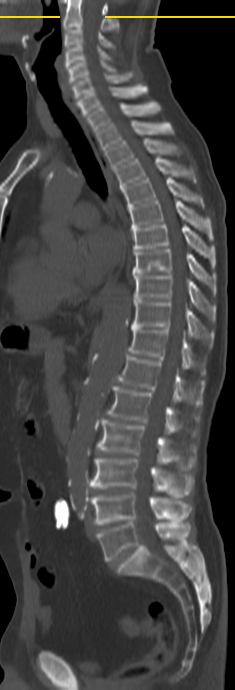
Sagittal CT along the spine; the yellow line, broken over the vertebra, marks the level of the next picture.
Level: C2.
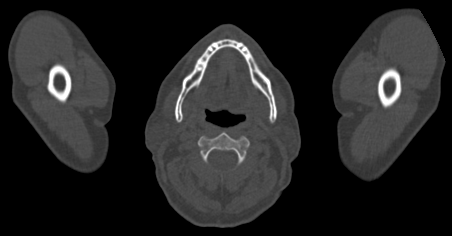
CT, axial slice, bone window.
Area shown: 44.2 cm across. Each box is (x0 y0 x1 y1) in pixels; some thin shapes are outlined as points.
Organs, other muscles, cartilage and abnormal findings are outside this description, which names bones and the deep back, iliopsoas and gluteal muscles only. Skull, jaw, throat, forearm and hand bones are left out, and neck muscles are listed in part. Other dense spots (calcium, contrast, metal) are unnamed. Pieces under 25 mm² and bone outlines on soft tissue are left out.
The C2 vertebra is at (198 132 249 162). Left humerus at (378 66 401 107). Right humerus at (47 62 71 102).